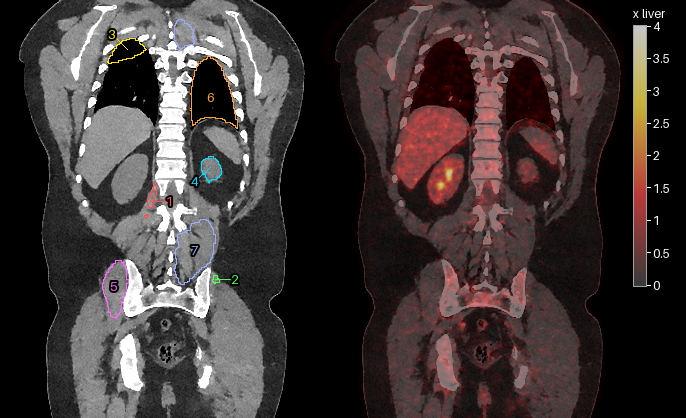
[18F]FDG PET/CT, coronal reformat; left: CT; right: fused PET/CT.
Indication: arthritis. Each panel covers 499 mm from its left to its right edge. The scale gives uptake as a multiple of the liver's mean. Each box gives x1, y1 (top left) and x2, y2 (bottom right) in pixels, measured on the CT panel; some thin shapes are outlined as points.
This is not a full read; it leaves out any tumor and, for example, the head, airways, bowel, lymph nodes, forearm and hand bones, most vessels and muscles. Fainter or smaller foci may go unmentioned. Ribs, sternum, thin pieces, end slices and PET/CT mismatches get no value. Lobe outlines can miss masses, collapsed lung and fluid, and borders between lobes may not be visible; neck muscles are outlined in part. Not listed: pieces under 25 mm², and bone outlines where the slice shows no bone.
The plane lies in the back part of the trunk.
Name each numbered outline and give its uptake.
1: right psoas
2: left gluteus medius
3: right upper lobe, mean uptake 0.3 times the liver's
4: left kidney
5: right gluteus medius, mean uptake 0.2 times the liver's
6: left lower lobe, mean uptake 0.3 times the liver's
7: left deep back muscles, mean uptake 0.2 times the liver's
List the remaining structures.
Right kidney: x1=112 y1=153 x2=146 y2=203; mean uptake 1.3 times the liver's
Liver: x1=81 y1=104 x2=151 y2=187; here 1.0 times the whole liver's mean
Right lower lobe: x1=94 y1=50 x2=157 y2=122; mean uptake 0.3 times the liver's
Spleen: x1=204 y1=125 x2=242 y2=163; mean uptake 0.5 times the liver's
Right deep back muscles: x1=131 y1=234 x2=167 y2=282 and x1=147 y1=15 x2=168 y2=45; mean uptake 0.2 times the liver's
Left gluteus maximus: x1=211 y1=287 x2=260 y2=417; mean uptake 0.2 times the liver's
Right gluteus maximus: x1=72 y1=294 x2=107 y2=417; mean uptake 0.2 times the liver's
Left ilium: x1=196 y1=267 x2=209 y2=317; mean uptake 0.6 times the liver's
Left ischium: x1=198 y1=364 x2=211 y2=388
Left hip bone: x1=196 y1=347 x2=201 y2=358
Right hip bone: x1=119 y1=333 x2=142 y2=389; mean uptake 0.5 times the liver's
Right ilium: x1=123 y1=259 x2=141 y2=316; mean uptake 0.5 times the liver's
Sacrum: x1=138 y1=279 x2=197 y2=313; mean uptake 0.6 times the liver's
Left scapula: outline 229,10 237,11 237,20 238,21 238,24 240,26 240,28 242,29 242,32 245,36 245,38 247,40 247,42 249,44 249,50 251,51 251,58 254,60 254,63 252,62 252,59 250,58 250,55 249,54 248,48 247,47 247,44 244,42 243,40 243,36 241,35 240,29 239,28 239,25 238,24 238,21 236,20 236,18 234,17 233,15 227,12 227,11 and x1=255 y1=65 x2=260 y2=93
Right scapula: outline 97,5 113,5 114,7 111,9 105,9 100,19 92,29 92,33 90,34 88,42 85,44 79,56 78,75 76,76 76,79 71,69 72,59 79,54 79,51 85,42 91,25 100,17 101,10 95,8 95,6; mean uptake 0.5 times the liver's
Vertebrae (parts of 17 levels): x1=166 y1=10 x2=168 y2=13 and x1=168 y1=21 x2=171 y2=27 and x1=169 y1=31 x2=172 y2=37 and x1=152 y1=35 x2=154 y2=38 and x1=168 y1=40 x2=176 y2=47 and x1=155 y1=44 x2=193 y2=58 and x1=163 y1=56 x2=167 y2=73 and x1=177 y1=58 x2=184 y2=68 and x1=161 y1=76 x2=181 y2=89 and x1=161 y1=91 x2=183 y2=105 and x1=159 y1=108 x2=183 y2=122 and x1=158 y1=124 x2=183 y2=138 and x1=157 y1=141 x2=184 y2=155 and x1=155 y1=160 x2=185 y2=177 and x1=157 y1=179 x2=169 y2=195 and x1=174 y1=179 x2=183 y2=192 and x1=174 y1=203 x2=191 y2=229 and x1=157 y1=204 x2=167 y2=229 and x1=180 y1=220 x2=185 y2=228 and x1=157 y1=222 x2=163 y2=229 and x1=146 y1=228 x2=148 y2=231 and x1=166 y1=230 x2=174 y2=242 and x1=168 y1=252 x2=172 y2=261 and x1=168 y1=268 x2=171 y2=274; mean uptake 0.7 times the liver's
Right ribs: x1=118 y1=26 x2=134 y2=33 and x1=138 y1=34 x2=148 y2=40 and x1=103 y1=45 x2=112 y2=54 and x1=149 y1=48 x2=154 y2=54 and x1=155 y1=59 x2=161 y2=68 and x1=98 y1=64 x2=106 y2=73 and x1=158 y1=73 x2=163 y2=82 and x1=92 y1=83 x2=99 y2=90 and x1=88 y1=99 x2=95 y2=107 and x1=83 y1=118 x2=89 y2=128 and x1=80 y1=144 x2=83 y2=155 and x1=76 y1=175 x2=79 y2=182 and x1=82 y1=200 x2=86 y2=207
Left ribs: x1=205 y1=36 x2=222 y2=47 and outline 195,46 201,46 202,48 209,50 210,53 215,54 216,56 218,55 222,56 223,58 229,59 231,61 231,67 229,67 228,64 225,63 223,60 216,57 215,55 194,53 and x1=186 y1=59 x2=196 y2=68 and x1=182 y1=71 x2=190 y2=83 and x1=229 y1=76 x2=237 y2=87 and x1=183 y1=86 x2=185 y2=97 and x1=232 y1=91 x2=241 y2=102 and x1=235 y1=109 x2=243 y2=120 and x1=241 y1=130 x2=246 y2=142 and x1=244 y1=155 x2=248 y2=164 and x1=240 y1=181 x2=243 y2=190 and x1=228 y1=203 x2=231 y2=207
On PET there is increased uptake at x1=121 y1=181 x2=128 y2=189 and x1=129 y1=168 x2=135 y2=180, in or next to the right kidney (highest among them: peak above 4 times the liver's mean, the top of the scale).